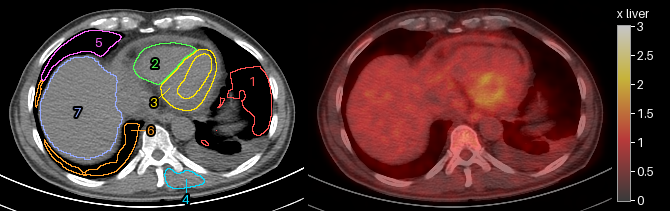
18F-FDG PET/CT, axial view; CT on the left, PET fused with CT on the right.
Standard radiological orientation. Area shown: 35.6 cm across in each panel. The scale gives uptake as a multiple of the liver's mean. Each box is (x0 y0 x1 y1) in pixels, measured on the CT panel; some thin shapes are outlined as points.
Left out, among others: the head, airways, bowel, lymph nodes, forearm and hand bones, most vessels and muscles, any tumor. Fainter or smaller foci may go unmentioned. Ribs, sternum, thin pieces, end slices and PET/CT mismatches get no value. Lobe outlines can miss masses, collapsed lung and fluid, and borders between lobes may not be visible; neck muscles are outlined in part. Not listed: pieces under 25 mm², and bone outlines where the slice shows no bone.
Level of the lung bases and upper abdomen.
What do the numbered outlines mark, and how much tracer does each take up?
1: left lower lobe, mean uptake 0.3 times the liver's
2: right ventricle, mean uptake 0.9 times the liver's
3: myocardium
4: left deep back muscles, mean uptake 0.4 times the liver's
5: right middle lobe, mean uptake 0.3 times the liver's
6: right lower lobe
7: liver, here 1.0 times the whole liver's mean
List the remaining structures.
Left upper lobe: (209 31 258 71); mean uptake 0.2 times the liver's
Right atrium: (126 74 144 95)
Left ventricle: (178 54 210 97)
Aorta: (172 117 194 139); mean uptake 0.7 times the liver's
Inferior vena cava: (116 98 135 114)
Right deep back muscles: (116 170 156 189); mean uptake 0.5 times the liver's
Vertebrae (parts of two levels): (138 126 181 174) and (156 169 162 185); mean uptake 1.2 times the liver's
Right ribs: (39 40 61 64) and (29 87 34 111) and (33 130 43 152) and (119 151 143 177) and (68 174 103 186)
Left ribs: (238 42 261 60) and (269 78 276 99) and (269 116 276 136) and (172 149 203 172) and (223 156 258 176)